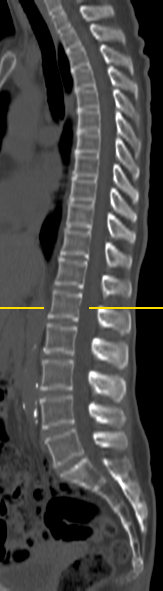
The yellow line on this side view shows where the following axial slice lies.
The line runs through the body of L1.
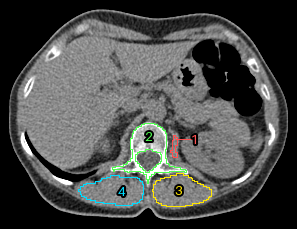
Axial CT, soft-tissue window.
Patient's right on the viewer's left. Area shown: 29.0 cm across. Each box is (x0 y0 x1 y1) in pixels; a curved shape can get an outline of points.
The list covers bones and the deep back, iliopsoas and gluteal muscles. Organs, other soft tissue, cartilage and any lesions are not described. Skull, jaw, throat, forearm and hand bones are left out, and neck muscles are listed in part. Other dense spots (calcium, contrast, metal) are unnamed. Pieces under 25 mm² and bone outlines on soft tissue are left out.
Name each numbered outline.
1: left psoas
2: L1 vertebra
3: left deep back muscles
4: right deep back muscles
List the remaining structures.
Left 8th rib: (247 60 257 69)
Left 9th rib: (261 84 268 97)
Left 10th rib: (269 123 274 143)
Left 11th rib: (233 172 249 182)
Right 8th rib: (49 49 58 57)
Right 9th rib: (26 77 34 94)
Right 10th rib: (21 132 31 154)
Right 11th rib: (52 175 71 183)
Right psoas: (121 143 125 156)